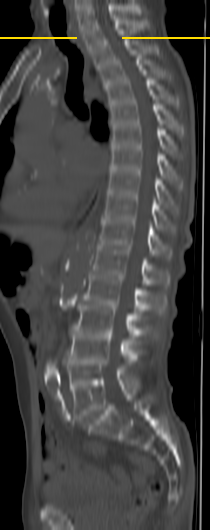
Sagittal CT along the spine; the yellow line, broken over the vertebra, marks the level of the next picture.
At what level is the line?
The slice is at T2.
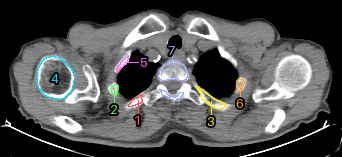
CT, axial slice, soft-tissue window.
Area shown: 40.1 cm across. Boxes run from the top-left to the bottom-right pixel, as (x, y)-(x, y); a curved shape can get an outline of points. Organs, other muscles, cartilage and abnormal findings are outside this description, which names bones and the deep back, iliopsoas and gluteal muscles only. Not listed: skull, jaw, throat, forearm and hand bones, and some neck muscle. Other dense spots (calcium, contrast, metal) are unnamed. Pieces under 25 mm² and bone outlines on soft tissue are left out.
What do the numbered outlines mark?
1: right 3rd rib
2: right 2nd rib
3: left 3rd rib
4: right humerus
5: right 1st rib
6: left 2nd rib
7: T2 vertebra
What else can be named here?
Part of T3: (180, 84)-(202, 104) and (144, 91)-(159, 105) and (158, 85)-(165, 90)
Left 1st rib: (219, 49)-(235, 65)
Left clavicle: (188, 19)-(220, 41)
Right clavicle: (122, 16)-(164, 49)
Left humerus: (275, 54)-(311, 94)
Left scapula: (253, 82)-(292, 101) and (266, 109)-(285, 131)
Right scapula: (64, 67)-(99, 103) and (52, 115)-(80, 131)
Left deep back muscles: (177, 101)-(203, 123)
Right deep back muscles: (145, 100)-(168, 122)